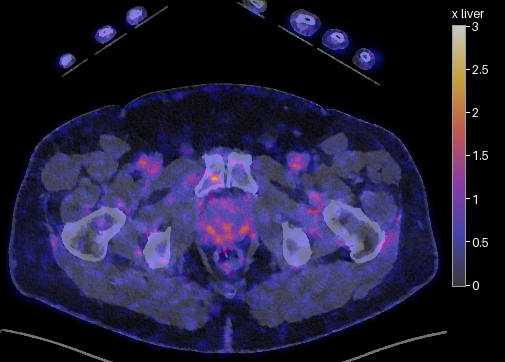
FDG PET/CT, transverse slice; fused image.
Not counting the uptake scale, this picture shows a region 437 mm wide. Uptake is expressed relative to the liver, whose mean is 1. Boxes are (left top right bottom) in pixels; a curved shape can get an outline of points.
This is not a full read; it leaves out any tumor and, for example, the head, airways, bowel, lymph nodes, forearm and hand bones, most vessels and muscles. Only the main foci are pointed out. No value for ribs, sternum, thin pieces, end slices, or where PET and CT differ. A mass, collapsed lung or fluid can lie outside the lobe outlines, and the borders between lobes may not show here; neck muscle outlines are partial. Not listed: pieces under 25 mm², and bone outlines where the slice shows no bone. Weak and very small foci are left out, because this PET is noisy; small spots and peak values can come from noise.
The slice passes through the pelvis.
The left femoral vein is at (287 155 300 168). The right femoral vein is at (147 158 160 168). The left gluteus maximus is at (250 261 386 323), mean uptake 0.3 times the liver's. Right gluteus maximus, (66 261 206 326), mean uptake 0.3 times the liver's. The left iliopsoas is at (313 166 349 197), mean uptake 0.2 times the liver's. Right iliopsoas (106 170 134 202): mean uptake 0.2 times the liver's. Left ischium (282 223 310 267): mean uptake 0.4 times the liver's. The left pubic bone is at (227 153 256 196), mean uptake 0.6 times the liver's. The right ischium is at (144 229 169 268), mean uptake 0.5 times the liver's. Right pubic bone (194 156 223 198): mean uptake 0.9 times the liver's. Coccyx or lowest sacrum at (224 286 232 294). The left femur is at (323 200 385 262), mean uptake 0.3 times the liver's. Right femur, (62 206 124 261), mean uptake 0.3 times the liver's.